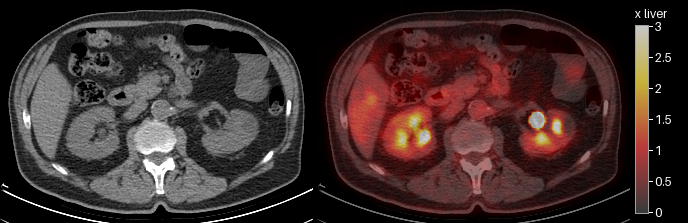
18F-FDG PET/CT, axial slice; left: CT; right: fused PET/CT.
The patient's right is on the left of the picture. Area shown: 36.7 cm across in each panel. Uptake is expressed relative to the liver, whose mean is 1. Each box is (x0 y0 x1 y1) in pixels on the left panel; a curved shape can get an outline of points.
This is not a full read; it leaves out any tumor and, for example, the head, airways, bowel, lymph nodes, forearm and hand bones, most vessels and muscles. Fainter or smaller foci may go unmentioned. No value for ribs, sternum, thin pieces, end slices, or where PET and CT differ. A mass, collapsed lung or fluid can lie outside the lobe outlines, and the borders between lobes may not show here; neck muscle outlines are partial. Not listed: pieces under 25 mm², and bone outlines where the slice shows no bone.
The slice passes through the abdomen.
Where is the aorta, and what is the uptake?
At (151 100 170 117); about 0.8 x liver.
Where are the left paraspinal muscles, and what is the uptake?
At (165 166 221 200); about 0.3 x liver.
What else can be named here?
Right kidney: (66 107 119 158); about 1.5 x liver
Left rib: (262 152 272 162)
Right psoas muscle: (128 139 135 159)
Left psoas muscle: (177 131 183 151)
Right ribs: (23 114 29 128) and (53 164 66 174)
Right paraspinal muscles: (94 171 153 200); about 0.3 x liver
IVC: (129 100 146 115)
Vertebrae (parts of two levels): (168 158 173 168) and (146 162 171 193)
Liver: (30 63 72 157); mean uptake on this slice 0.9 times the whole liver's mean
Left kidney: (202 109 257 153); about 1.4 x liver
Pancreas: (126 75 159 99); about 0.8 x liver
Increased uptake in or close to the left kidney lies at (212 112 227 129), (219 133 229 143) and (235 120 243 133); highest among them: peak above the display maximum of 3 x liver. Increased uptake in or close to the right kidney lies at (81 131 89 145), (92 115 102 129) and (101 129 112 144); highest among them: peak above the display maximum of 3 x liver.